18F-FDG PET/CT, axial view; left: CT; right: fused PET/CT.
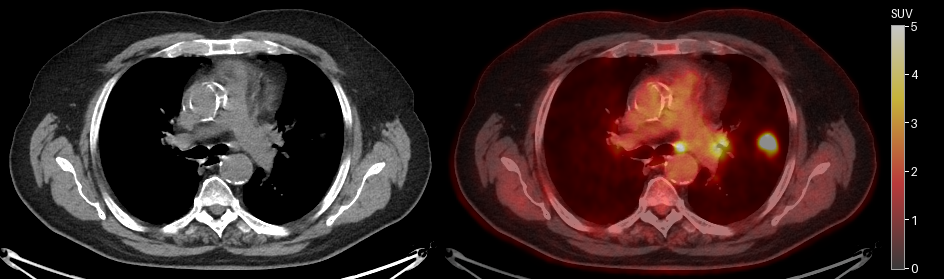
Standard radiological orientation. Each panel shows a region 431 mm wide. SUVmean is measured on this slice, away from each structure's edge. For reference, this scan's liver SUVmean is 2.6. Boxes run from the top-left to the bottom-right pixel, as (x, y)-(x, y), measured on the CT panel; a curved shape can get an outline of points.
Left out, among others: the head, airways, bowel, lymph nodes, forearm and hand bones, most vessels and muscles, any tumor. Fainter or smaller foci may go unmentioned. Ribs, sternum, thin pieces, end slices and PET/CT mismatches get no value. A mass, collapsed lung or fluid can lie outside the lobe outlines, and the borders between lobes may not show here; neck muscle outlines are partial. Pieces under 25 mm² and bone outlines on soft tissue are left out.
The slice passes through the chest.
The left lower lobe is at (245, 168)-(331, 222), SUVmean about 0.8, well below the liver. Right lower lobe, (126, 162)-(197, 222), SUVmean about 0.8, well below the liver. Left upper lobe (274, 56)-(342, 176): SUVmean about 0.8 outside the focus, well below the liver. Right upper lobe, (100, 57)-(205, 207), SUVmean about 0.7, well below the liver. Aorta, (188, 82)-(219, 118) and (220, 154)-(253, 182), SUVmean about 2.2, below the liver. Pulmonary artery, outline (236, 66) (243, 67) (246, 72) (248, 113) (269, 145) (270, 157) (264, 163) (255, 161) (228, 128) (196, 135) (219, 118) (225, 85) (230, 79) (231, 69), SUVmean about 2.4, similar to the liver. The left deep back muscles are at (224, 226)-(260, 246), SUVmean about 0.8. The right deep back muscles are at (177, 226)-(215, 245), SUVmean about 0.9. The left scapula is at outline (377, 163) (383, 163) (382, 168) (365, 179) (356, 199) (330, 224) (327, 224) (331, 216) (352, 201) (365, 174) (369, 168). The right scapula is at outline (59, 157) (71, 164) (83, 195) (90, 202) (98, 204) (104, 215) (103, 218) (98, 210) (81, 195) (74, 175) (63, 169) (57, 162). Sternum at (207, 39)-(236, 54). The vertebrae (parts of two levels) are at (198, 177)-(234, 205) and (222, 211)-(232, 218) and (200, 212)-(210, 218) and (197, 214)-(235, 234), SUVmean about 1.6. Right ribs at outline (111, 81) (100, 116) (94, 151) (91, 154) (92, 118) (102, 93) and outline (107, 201) (137, 224) (143, 226) (144, 230) (135, 230) (121, 222) (111, 210) and (163, 203)-(199, 231). Left ribs at (283, 48)-(295, 53) and (336, 86)-(351, 127) and outline (346, 162) (348, 163) (347, 170) (336, 195) (330, 204) (314, 217) and outline (236, 202) (247, 214) (282, 228) (285, 232) (278, 234) (256, 231) (235, 211) (233, 206).
Focal uptake in the left upper lobe, at (313, 133)-(331, 151): peak over SUV 5, where the scale ends. A focus of increased uptake lies in the chest, left of the midline, next to the pulmonary artery and the aorta, at (230, 142)-(239, 151); peak over SUV 5, where the scale ends. Focal uptake in the chest, left of the midline, next to the left upper lobe and the pulmonary artery, at (268, 138)-(281, 155): peak SUV 4.4 in this picture.